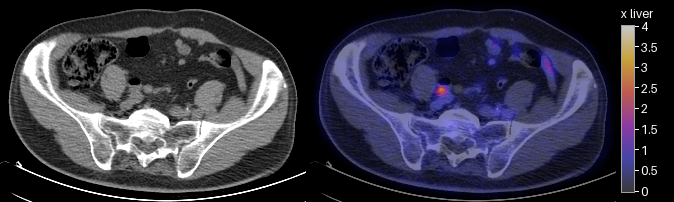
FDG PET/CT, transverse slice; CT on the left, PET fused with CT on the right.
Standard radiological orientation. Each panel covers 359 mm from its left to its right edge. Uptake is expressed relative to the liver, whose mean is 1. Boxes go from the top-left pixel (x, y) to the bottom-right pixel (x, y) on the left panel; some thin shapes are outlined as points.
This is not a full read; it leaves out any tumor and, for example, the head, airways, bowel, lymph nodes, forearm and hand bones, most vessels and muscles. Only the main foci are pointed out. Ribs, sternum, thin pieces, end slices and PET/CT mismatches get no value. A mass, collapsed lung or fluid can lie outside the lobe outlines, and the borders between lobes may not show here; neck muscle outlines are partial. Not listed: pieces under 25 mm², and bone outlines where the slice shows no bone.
Pelvis.
| Structure | Location | Uptake |
|---|---|---|
| left iliac artery | (190, 99) to (196, 103) | - |
| right iliac artery | (129, 91) to (141, 99) | - |
| left iliac vein | (170, 106) to (189, 116) | - |
| right iliac vein | (120, 98) to (136, 109) | - |
| left deep back muscles | (150, 160) to (173, 176) | mean uptake 0.4 times the liver's |
| right deep back muscles | (115, 154) to (138, 170) | mean uptake 0.4 times the liver's |
| left gluteus maximus | (199, 154) to (241, 174) | mean uptake 0.3 times the liver's |
| right gluteus maximus | (56, 137) to (90, 165) | mean uptake 0.4 times the liver's |
| left gluteus medius | outline (279, 102) (284, 103) (284, 115) (279, 127) (266, 143) (220, 156) (207, 156) (223, 138) (256, 122) | mean uptake 0.3 times the liver's |
| right gluteus medius | outline (24, 84) (73, 122) (84, 134) (86, 143) (74, 141) (40, 123) (24, 99) | mean uptake 0.3 times the liver's |
| left iliopsoas | (194, 81) to (256, 121) | mean uptake 0.3 times the liver's |
| right psoas | (100, 66) to (125, 99) | mean uptake 0.4 times the liver's |
| right iliacus | outline (54, 82) (60, 90) (82, 96) (94, 103) (97, 108) (86, 111) (71, 105) (61, 97) | mean uptake 0.4 times the liver's |
| left ilium | outline (265, 61) (273, 63) (281, 74) (281, 82) (273, 102) (256, 118) (218, 138) (202, 155) (194, 170) (189, 175) (180, 177) (177, 171) (179, 156) (186, 146) (198, 138) (203, 122) (227, 124) (245, 116) (254, 107) | mean uptake 0.5 times the liver's |
| right ilium | outline (43, 42) (53, 43) (47, 61) (48, 77) (53, 91) (70, 107) (81, 112) (98, 114) (97, 125) (107, 136) (113, 149) (109, 169) (96, 163) (90, 142) (80, 124) (40, 93) (25, 74) (28, 55) | mean uptake 0.5 times the liver's |
| sacrum | (98, 109) to (198, 166) | mean uptake 0.6 times the liver's |
Further areas of uptake in the abdomen or pelvis: (127, 87) to (134, 93); peak uptake 3.0 times the liver's mean.